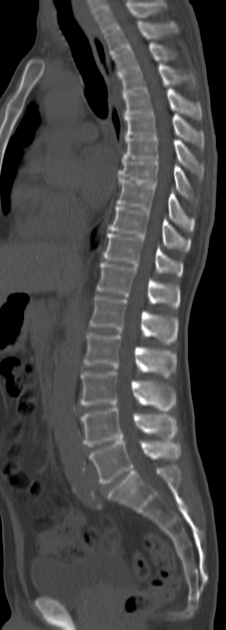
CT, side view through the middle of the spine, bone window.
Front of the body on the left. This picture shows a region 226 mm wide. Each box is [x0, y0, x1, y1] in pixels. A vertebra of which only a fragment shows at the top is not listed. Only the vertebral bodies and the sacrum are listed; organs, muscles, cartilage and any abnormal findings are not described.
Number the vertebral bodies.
Vertebral bodies, top to bottom:
- C7: [90, 0, 104, 10] (cut by the top edge)
- T1: [96, 10, 114, 29]
- T2: [105, 31, 126, 50]
- T3: [114, 51, 136, 71]
- T4: [121, 71, 145, 92]
- T5: [125, 93, 151, 113]
- T6: [127, 115, 154, 134]
- T7: [127, 138, 157, 158]
- T8: [123, 162, 157, 184]
- T9: [120, 183, 154, 209]
- T10: [113, 208, 148, 236]
- T11: [107, 237, 140, 262]
- T12: [98, 264, 134, 293]
- L1: [91, 297, 125, 326]
- L2: [85, 333, 119, 363]
- L3: [82, 372, 116, 404]
- L4: [82, 408, 120, 444]
- L5: [92, 441, 130, 482]
- Sacrum and coccyx: [107, 468, 206, 617]